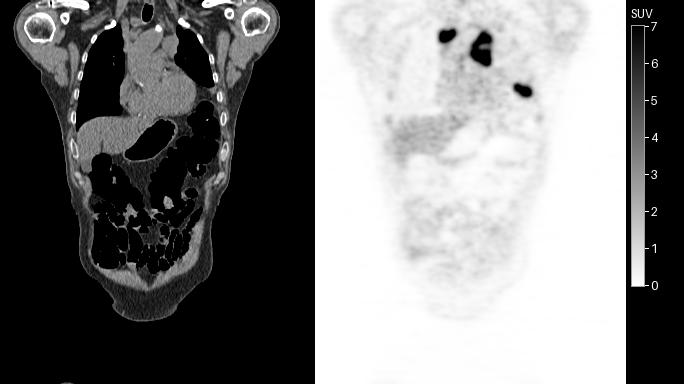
PET/CT with FDG, coronal view; CT on the left, PET in inverted gray scale on the right.
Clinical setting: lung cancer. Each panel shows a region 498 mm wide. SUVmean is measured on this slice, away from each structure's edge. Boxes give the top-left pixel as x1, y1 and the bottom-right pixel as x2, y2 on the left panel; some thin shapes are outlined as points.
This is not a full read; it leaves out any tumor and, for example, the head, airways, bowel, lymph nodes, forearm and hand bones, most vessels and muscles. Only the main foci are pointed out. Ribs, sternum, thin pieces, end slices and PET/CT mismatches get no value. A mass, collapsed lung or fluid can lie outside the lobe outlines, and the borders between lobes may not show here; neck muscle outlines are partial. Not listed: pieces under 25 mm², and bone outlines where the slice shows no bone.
The plane lies in the front part of the trunk.
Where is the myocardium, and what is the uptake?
At x1=153 y1=71 x2=195 y2=113; SUVmean 1.2, below the liver.
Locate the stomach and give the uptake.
At x1=122 y1=118 x2=177 y2=162; SUVmean 0.4, well below the liver.
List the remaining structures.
Right middle lobe: x1=76 y1=79 x2=121 y2=126; SUVmean 0.4, well below the liver
Left ventricle: x1=161 y1=77 x2=188 y2=108 and x1=156 y1=84 x2=158 y2=87; SUVmean 1.4, below the liver
Right humerus: x1=24 y1=13 x2=54 y2=42; SUVmean 0.5
Right scapula: x1=36 y1=0 x2=50 y2=12 and x1=60 y1=13 x2=68 y2=23; SUVmean 0.8
Right upper lobe: x1=81 y1=24 x2=123 y2=83; SUVmean 0.3, well below the liver
Left ribs: x1=178 y1=19 x2=189 y2=27 and x1=197 y1=34 x2=202 y2=42 and x1=208 y1=54 x2=213 y2=63 and x1=213 y1=73 x2=217 y2=81 and x1=217 y1=92 x2=221 y2=100 and x1=221 y1=112 x2=226 y2=125 and x1=222 y1=142 x2=228 y2=151
Right atrium: x1=117 y1=75 x2=141 y2=111; SUVmean 1.1, below the liver
Right ventricle: x1=136 y1=92 x2=167 y2=115; SUVmean 1.2, below the liver
Right ribs: x1=104 y1=21 x2=114 y2=29 and x1=91 y1=36 x2=96 y2=42 and x1=82 y1=52 x2=86 y2=61 and x1=78 y1=71 x2=81 y2=80 and x1=74 y1=90 x2=78 y2=98 and x1=70 y1=112 x2=75 y2=123 and x1=70 y1=139 x2=76 y2=154
Right clavicle: x1=51 y1=0 x2=88 y2=8; SUVmean 0.6
Pulmonary artery: x1=149 y1=52 x2=163 y2=72; SUVmean 1.2, below the liver
Left scapula: x1=224 y1=7 x2=233 y2=18 and x1=243 y1=0 x2=255 y2=5; SUVmean 0.9
Liver: x1=76 y1=116 x2=152 y2=164; SUVmean 1.9
Left upper lobe: x1=176 y1=24 x2=212 y2=83; SUVmean 0.9, below the liver
Left humerus: x1=241 y1=6 x2=268 y2=36; SUVmean 0.6
Left clavicle: x1=202 y1=0 x2=240 y2=6; SUVmean 0.8
Aorta: x1=128 y1=30 x2=160 y2=85; SUVmean 1.4, below the liver
Increased uptake in the chest, left of the midline, next to the left upper lobe and the aorta covers x1=154 y1=28 x2=178 y2=66 (peak above SUV 7, the top of the scale). Focal uptake in the chest, right of the midline, next to the aorta and the right upper lobe, at x1=122 y1=26 x2=142 y2=46: peak above SUV 7, the top of the scale. There is a focus of increased uptake in the chest, left of the midline, next to the left upper lobe and a left rib (peak above SUV 7, the top of the scale), at x1=197 y1=82 x2=217 y2=98.